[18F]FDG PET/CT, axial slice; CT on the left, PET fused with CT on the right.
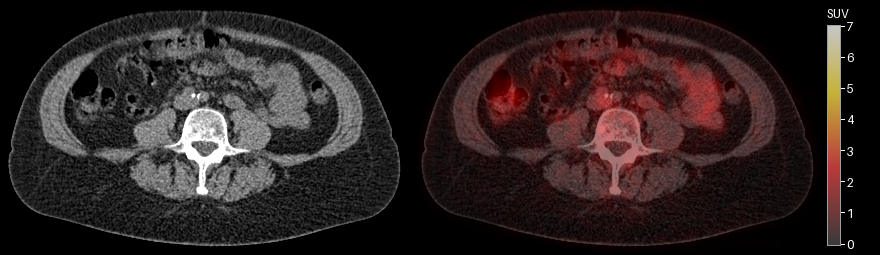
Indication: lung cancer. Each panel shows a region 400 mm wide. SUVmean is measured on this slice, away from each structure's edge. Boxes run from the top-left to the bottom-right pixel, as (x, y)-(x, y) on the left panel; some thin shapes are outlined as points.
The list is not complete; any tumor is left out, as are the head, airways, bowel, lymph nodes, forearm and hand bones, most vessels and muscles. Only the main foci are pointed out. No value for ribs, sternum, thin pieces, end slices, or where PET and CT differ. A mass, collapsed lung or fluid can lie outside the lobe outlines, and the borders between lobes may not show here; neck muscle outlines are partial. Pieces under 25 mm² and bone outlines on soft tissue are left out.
Abdomen.
Outlined structures:
Left common iliac artery: (197, 91)-(208, 101)
Right common iliac artery: (183, 86)-(194, 98)
Left paraspinal muscles: (209, 159)-(270, 199); mean SUV 0.6
Right paraspinal muscles: (134, 154)-(196, 198); mean SUV 0.6
Left psoas muscle: (232, 109)-(268, 147); mean SUV 0.8
Right psoas muscle: (137, 109)-(176, 144); mean SUV 0.9
Vertebra: outline (201, 108) (213, 109) (222, 115) (227, 141) (232, 148) (250, 150) (223, 154) (220, 161) (212, 161) (205, 169) (203, 187) (207, 193) (197, 191) (200, 165) (188, 158) (185, 151) (165, 146) (180, 141) (188, 115); mean SUV 1.4